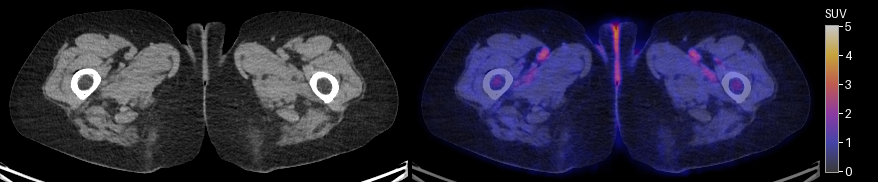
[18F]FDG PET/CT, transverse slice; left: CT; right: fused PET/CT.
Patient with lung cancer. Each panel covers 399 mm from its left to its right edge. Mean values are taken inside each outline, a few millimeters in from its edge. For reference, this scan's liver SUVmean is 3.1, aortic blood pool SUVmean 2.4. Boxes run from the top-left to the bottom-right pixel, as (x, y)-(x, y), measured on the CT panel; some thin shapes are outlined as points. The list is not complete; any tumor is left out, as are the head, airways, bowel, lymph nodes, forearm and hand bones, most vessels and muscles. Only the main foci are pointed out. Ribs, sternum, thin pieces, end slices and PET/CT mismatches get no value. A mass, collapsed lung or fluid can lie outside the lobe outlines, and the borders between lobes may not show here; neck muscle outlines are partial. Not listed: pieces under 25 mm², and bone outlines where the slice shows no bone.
Upper thighs.
[{"structure": "left gluteus maximus", "location": "(283, 110)-(330, 143)", "uptake": "mean SUV 0.7"}, {"structure": "right gluteus maximus", "location": "(78, 110)-(134, 144)", "uptake": "mean SUV 0.8"}, {"structure": "left femur", "location": "(310, 72)-(338, 102)", "uptake": "mean SUV 1.0"}, {"structure": "right femur", "location": "(71, 68)-(100, 99)", "uptake": "mean SUV 1.0"}]